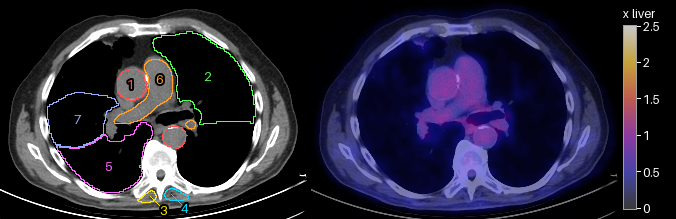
PET/CT with FDG, axial slice; CT on the left, PET fused with CT on the right.
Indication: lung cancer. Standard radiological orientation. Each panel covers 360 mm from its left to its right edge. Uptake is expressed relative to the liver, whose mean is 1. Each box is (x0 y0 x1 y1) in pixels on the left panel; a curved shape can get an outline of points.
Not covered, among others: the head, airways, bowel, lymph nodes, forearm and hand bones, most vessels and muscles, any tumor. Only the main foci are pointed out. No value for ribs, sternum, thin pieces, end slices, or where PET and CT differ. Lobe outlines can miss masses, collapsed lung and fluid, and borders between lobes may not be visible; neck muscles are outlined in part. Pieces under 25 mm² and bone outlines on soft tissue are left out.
Thoracic level.
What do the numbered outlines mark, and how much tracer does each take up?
1: aorta, about 0.9 x liver
2: upper lobe of the left lung, about 0.1 x liver
3: right paraspinal muscles
4: left paraspinal muscles
5: lower lobe of the right lung, about 0.2 x liver
6: pulmonary artery, about 0.8 x liver
7: middle lobe of the right lung, about 0.2 x liver
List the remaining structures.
Lower lobe of the left lung: (177 122 253 185); about 0.2 x liver
Upper lobe of the right lung: (48 38 132 105); about 0.2 x liver
Left scapula: outline 275,127 278,128 278,133 274,143 266,150 257,164 246,170 262,156
Right scapula: outline 28,144 37,147 45,163 70,181 60,179 54,175 40,159 31,153
Sternum: (132 24 161 35)
Vertebrae (parts of two levels): outline 154,146 167,150 172,155 171,176 188,193 166,184 153,185 139,197 135,196 150,178 147,165 149,151 and (156 186 164 198)
Right ribs: (69 36 94 57) and (42 75 53 100) and (40 118 47 139) and (51 149 65 170) and (134 168 148 191) and outline 79,181 96,191 118,197 104,198 90,194 78,184
Left ribs: (205 33 227 48) and (242 64 254 82) and (255 93 262 112) and (252 122 260 145) and outline 174,164 182,178 193,186 201,188 221,185 244,164 245,166 234,183 228,187 212,192 194,192 175,177